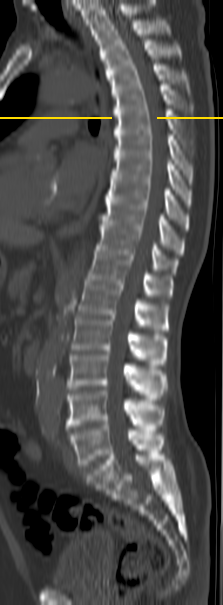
Sagittal CT along the spine; the yellow line, broken over the vertebra, marks the level of the next picture.
Level: T6.
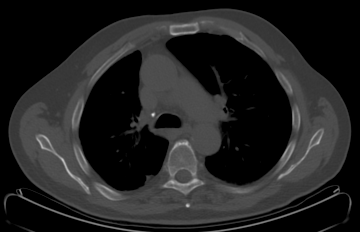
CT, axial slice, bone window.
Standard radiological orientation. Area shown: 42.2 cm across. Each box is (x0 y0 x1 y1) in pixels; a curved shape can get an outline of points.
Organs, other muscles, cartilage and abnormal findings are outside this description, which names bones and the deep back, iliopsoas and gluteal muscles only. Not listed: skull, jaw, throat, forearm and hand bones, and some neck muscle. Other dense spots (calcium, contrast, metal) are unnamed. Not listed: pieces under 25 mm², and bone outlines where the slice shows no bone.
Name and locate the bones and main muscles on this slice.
[{"structure": "T6", "location": "(162 141 203 194)"}, {"structure": "left rib 3", "location": "(241 38 264 56)"}, {"structure": "left rib 4", "location": "(276 71 291 93)"}, {"structure": "left rib 5", "location": "(292 107 299 129)"}, {"structure": "left rib 6", "location": "(276 142 294 172)"}, {"structure": "left rib 7", "location": "(231 188 247 192)"}, {"structure": "right rib 3", "location": "outline 124,48 126,50 91,81 94,74 104,63"}, {"structure": "right rib 4", "location": "(72 100 82 128)"}, {"structure": "right rib 5", "location": "(74 146 87 173)"}, {"structure": "right rib 6", "location": "(95 184 122 199)"}, {"structure": "sternum", "location": "(170 22 198 34)"}, {"structure": "left scapula", "location": "outline 319,129 323,130 319,142 310,148 303,159 287,174 279,177 304,155 310,139"}, {"structure": "right scapula", "location": "outline 38,134 47,137 54,150 65,161 68,169 88,187 88,192 67,172 62,161 55,154 40,146 36,138"}, {"structure": "left paraspinal muscles", "location": "(191 188 220 204)"}, {"structure": "right paraspinal muscles", "location": "(151 190 182 205)"}]